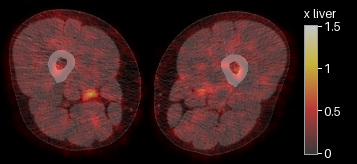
18F-FDG PET/CT, transverse slice; PET fused with CT.
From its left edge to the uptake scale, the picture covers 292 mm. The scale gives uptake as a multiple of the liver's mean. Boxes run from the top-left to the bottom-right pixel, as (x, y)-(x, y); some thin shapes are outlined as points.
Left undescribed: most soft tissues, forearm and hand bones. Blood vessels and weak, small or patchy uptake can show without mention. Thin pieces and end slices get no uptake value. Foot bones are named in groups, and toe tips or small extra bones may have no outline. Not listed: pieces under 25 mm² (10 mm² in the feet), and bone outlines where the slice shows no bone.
Thigh level.
Structures:
Left femur: (221, 54)-(248, 86); mean uptake 0.3 times the liver's
Right femur: (48, 50)-(74, 82); mean uptake 0.2 times the liver's